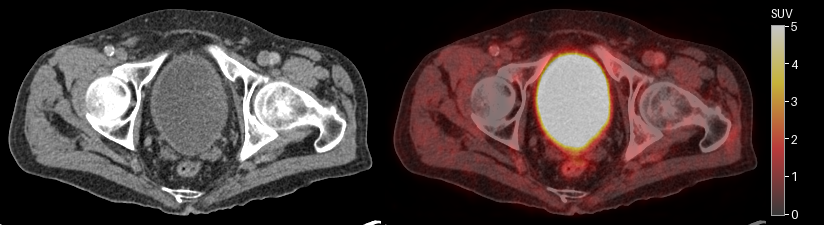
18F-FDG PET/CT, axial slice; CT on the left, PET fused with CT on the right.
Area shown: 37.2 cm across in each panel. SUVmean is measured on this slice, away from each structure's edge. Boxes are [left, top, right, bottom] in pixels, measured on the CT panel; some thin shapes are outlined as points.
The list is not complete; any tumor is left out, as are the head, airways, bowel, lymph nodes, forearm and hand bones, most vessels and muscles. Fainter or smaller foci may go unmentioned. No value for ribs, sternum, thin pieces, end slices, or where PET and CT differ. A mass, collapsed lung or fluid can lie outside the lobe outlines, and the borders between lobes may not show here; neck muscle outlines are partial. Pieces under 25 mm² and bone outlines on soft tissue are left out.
The slice passes through the pelvis.
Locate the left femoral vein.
At [257, 51, 270, 66].
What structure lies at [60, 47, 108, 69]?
Right iliopsoas, SUVmean about 0.9.
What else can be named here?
Right gluteus minimus: outline 54,87 58,88 74,114 87,122 93,131 91,134 75,129 57,112 52,95; SUVmean about 0.9
Left iliopsoas: [283, 58, 316, 92]; SUVmean about 0.8
Right gluteus medius: [26, 87, 68, 146]; SUVmean about 0.8
Left femoral artery: [269, 53, 279, 63]
Left femur: [254, 81, 346, 151]; SUVmean about 0.5
Urinary bladder: [150, 52, 227, 154]; peak over SUV 5, where the scale ends
Right gluteus maximus: outline 32,136 49,145 88,153 142,176 164,193 165,200 87,170 43,163 34,154; SUVmean about 0.7
Left hip bone around the acetabulum: outline 208,45 216,45 229,58 265,78 253,87 248,104 263,121 276,128 276,137 244,160 240,160 245,143 243,84 229,80 223,74 216,59 206,50; SUVmean about 1.0
Right external iliac or femoral artery: [105, 45, 113, 55]
Right hip bone around the acetabulum: outline 163,53 167,55 158,70 141,87 131,128 133,149 95,129 89,121 92,111 110,115 122,100 123,88 109,78 114,68 153,61; SUVmean about 0.6
Right external iliac or femoral vein: [116, 48, 127, 60]
Coccyx or lowest sacrum: [165, 188, 199, 201]
Right femur: [84, 75, 130, 119]; SUVmean about 0.3
Left gluteus maximus: outline 345,147 352,148 352,155 341,163 297,170 225,197 216,195 226,181 249,168 305,156 327,155; SUVmean about 0.7